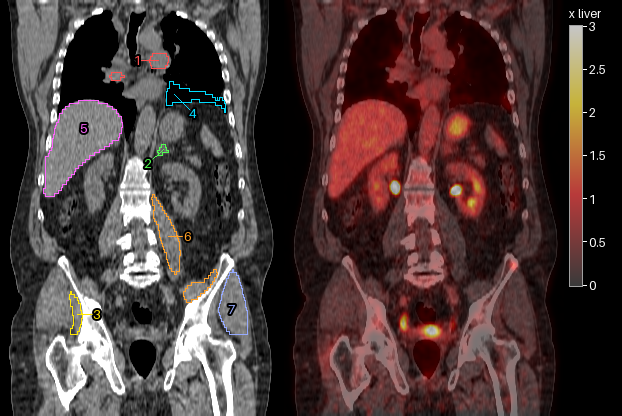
18F-FDG PET/CT, coronal slice; CT on the left, PET fused with CT on the right.
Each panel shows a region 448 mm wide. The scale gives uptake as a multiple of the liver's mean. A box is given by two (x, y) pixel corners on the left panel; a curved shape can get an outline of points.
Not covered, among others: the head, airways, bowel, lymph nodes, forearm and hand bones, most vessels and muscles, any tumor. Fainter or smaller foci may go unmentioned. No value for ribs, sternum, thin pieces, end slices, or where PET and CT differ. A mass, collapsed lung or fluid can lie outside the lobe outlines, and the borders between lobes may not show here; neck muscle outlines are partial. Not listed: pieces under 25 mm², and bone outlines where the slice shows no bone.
The plane lies in the middle of the trunk.
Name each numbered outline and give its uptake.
1: pulmonary artery, mean uptake 0.7 times the liver's
2: left adrenal gland
3: right gluteus minimus
4: left lower lobe, mean uptake 0.4 times the liver's
5: liver, here 1.1 times the whole liver's mean
6: left iliopsoas, mean uptake 0.2 times the liver's
7: left gluteus medius, mean uptake 0.2 times the liver's
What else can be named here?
Right adrenal gland: (111, 138)-(119, 146)
Left kidney: (162, 163)-(201, 218); mean uptake 1.2 times the liver's
Right kidney: (83, 153)-(113, 212); mean uptake 1.1 times the liver's
Right lower lobe: outline (68, 81) (91, 81) (92, 84) (122, 84) (121, 96) (125, 97) (126, 100) (134, 100) (135, 103) (135, 118) (132, 122) (130, 130) (128, 131) (127, 137) (125, 133) (125, 122) (123, 121) (122, 113) (119, 112) (119, 109) (116, 108) (115, 105) (111, 105) (110, 102) (105, 102) (104, 99) (92, 99) (91, 96) (85, 96) (84, 99) (75, 99) (74, 102) (67, 102) (66, 105) (63, 105) (62, 108) (59, 109) (59, 112) (59, 100) (60, 94) (62, 93) (62, 84) (67, 84); mean uptake 0.4 times the liver's
Right middle lobe: (79, 75)-(102, 83)
Left upper lobe: (161, 13)-(222, 99); mean uptake 0.2 times the liver's
Right upper lobe: (62, 13)-(118, 83); mean uptake 0.2 times the liver's
Pancreas: (186, 156)-(201, 165)
Spleen: (200, 125)-(222, 155); mean uptake 0.5 times the liver's
Stomach: (159, 113)-(182, 140); mean uptake 1.4 times the liver's
Left atrium: (133, 81)-(157, 96)
Aorta: (135, 103)-(155, 152) and (139, 31)-(161, 49); mean uptake 0.8 times the liver's
Left iliac vein: (161, 285)-(173, 302)
Portal and splenic vein: (186, 147)-(192, 152)
Right gluteus medius: (37, 266)-(68, 346); mean uptake 0.3 times the liver's
Left gluteus minimus: (208, 294)-(223, 337); mean uptake 0.3 times the liver's
Right psoas: (100, 197)-(119, 255); mean uptake 0.2 times the liver's
Right iliopsoas: (74, 275)-(101, 299); mean uptake 0.3 times the liver's
Left ilium, acetabulum and ischium: outline (223, 253) (228, 253) (230, 259) (233, 260) (233, 265) (210, 300) (206, 313) (209, 334) (194, 334) (193, 337) (189, 338) (186, 346) (190, 353) (190, 359) (182, 359) (181, 362) (177, 363) (171, 387) (168, 390) (164, 390) (166, 372) (174, 368) (174, 350) (185, 318) (186, 307) (188, 303) (191, 303) (196, 297) (201, 297) (214, 284); mean uptake 0.4 times the liver's
Right ilium, acetabulum and ischium: outline (59, 256) (64, 256) (77, 290) (98, 303) (101, 321) (110, 341) (113, 362) (116, 371) (120, 375) (121, 384) (124, 385) (123, 393) (117, 393) (116, 390) (113, 390) (105, 369) (96, 359) (93, 359) (92, 353) (96, 344) (81, 343) (79, 337) (83, 321) (81, 300) (59, 265); mean uptake 0.4 times the liver's
Sacrum: (122, 272)-(158, 287); mean uptake 0.7 times the liver's
Left femur: (185, 332)-(235, 415); mean uptake 0.2 times the liver's
Right femur: (45, 338)-(99, 409); mean uptake 0.3 times the liver's
Right humerus: (40, 0)-(47, 2)
Vertebrae (parts of 7 levels): (134, 0)-(138, 2) and (128, 156)-(142, 165) and (121, 166)-(149, 187) and (120, 191)-(150, 212) and (124, 210)-(149, 224) and (148, 231)-(155, 243) and (117, 235)-(130, 246) and (124, 253)-(159, 271); mean uptake 0.7 times the liver's
Right ribs: (92, 9)-(101, 15) and (75, 19)-(83, 27) and (66, 34)-(72, 43) and (59, 50)-(65, 55) and (56, 63)-(61, 71) and (53, 78)-(59, 90) and (53, 94)-(58, 102) and (51, 109)-(55, 121) and (46, 138)-(50, 149) and (38, 175)-(42, 184) and (38, 210)-(42, 218)
Left ribs: (177, 13)-(186, 18) and (196, 22)-(205, 27) and (207, 31)-(213, 40) and (215, 44)-(221, 49) and (220, 56)-(226, 62) and (222, 72)-(228, 80) and (224, 91)-(230, 102) and (229, 113)-(234, 127) and (236, 144)-(241, 155) and (239, 178)-(243, 187) and (238, 210)-(243, 218)
Increased uptake in or close to the left kidney lies at (166, 185)-(177, 193) and (185, 200)-(189, 205); brightest of these: peak above 3 times the liver's mean, the top of the scale. Increased uptake in or close to the right kidney lies at (106, 181)-(116, 193); peak above 3 times the liver's mean, the top of the scale.
There is also increased uptake at (117, 319)-(121, 327) (peak uptake 2.8 times the liver's mean), outside the named organs. Uptake is also increased at (141, 325)-(154, 337) (peak above 3 times the liver's mean, the top of the scale).